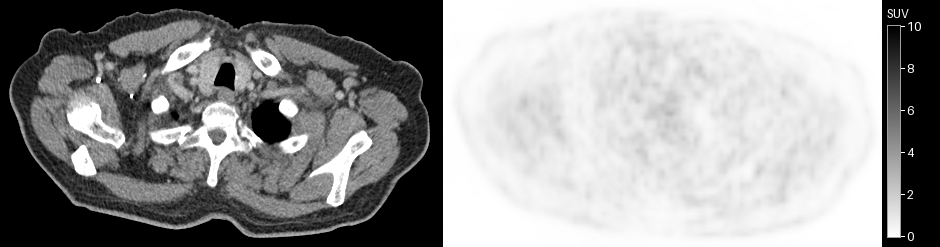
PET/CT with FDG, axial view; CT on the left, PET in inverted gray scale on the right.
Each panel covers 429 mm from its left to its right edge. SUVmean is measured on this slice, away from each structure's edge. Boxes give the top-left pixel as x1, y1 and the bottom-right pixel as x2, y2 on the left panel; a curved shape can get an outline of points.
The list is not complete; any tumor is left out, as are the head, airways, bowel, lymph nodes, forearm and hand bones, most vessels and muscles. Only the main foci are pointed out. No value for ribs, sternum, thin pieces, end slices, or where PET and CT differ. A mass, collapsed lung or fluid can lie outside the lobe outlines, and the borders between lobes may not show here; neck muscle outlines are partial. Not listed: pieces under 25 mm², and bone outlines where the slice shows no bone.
The slice passes through the thoracic inlet.
Left upper lobe: x1=254 y1=102 x2=288 y2=141. Left thyroid lobe, x1=233 y1=58 x2=250 y2=91, SUVmean 1.5. Right thyroid lobe, x1=199 y1=56 x2=220 y2=95, SUVmean 1.3. Left deep back muscles, x1=221 y1=153 x2=253 y2=185, SUVmean 1.0. Right deep back muscles x1=177 y1=147 x2=208 y2=178: SUVmean 1.1. Left clavicle, x1=251 y1=49 x2=281 y2=75, SUVmean 0.8. Right clavicle, x1=162 y1=39 x2=209 y2=74, SUVmean 0.9. Right humerus: x1=70 y1=93 x2=89 y2=106. Left scapula outline 359,131 369,136 371,144 352,161 342,202 330,204 327,198 333,178 329,173 315,173: SUVmean 1.3. Right scapula x1=67 y1=100 x2=124 y2=175: SUVmean 1.2. Vertebrae (parts of two levels), x1=203 y1=102 x2=237 y2=126 and outline 201,127 205,127 214,146 220,146 226,140 229,127 236,130 241,141 251,146 248,152 234,149 220,159 214,185 208,183 211,171 208,149 202,145 180,146 181,139, SUVmean 1.7. Right ribs at x1=152 y1=96 x2=168 y2=112 and x1=152 y1=126 x2=191 y2=143. Left ribs at x1=280 y1=101 x2=296 y2=117 and x1=239 y1=124 x2=262 y2=145 and x1=280 y1=136 x2=307 y2=152.